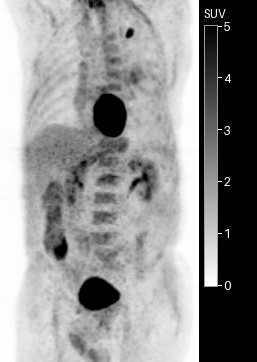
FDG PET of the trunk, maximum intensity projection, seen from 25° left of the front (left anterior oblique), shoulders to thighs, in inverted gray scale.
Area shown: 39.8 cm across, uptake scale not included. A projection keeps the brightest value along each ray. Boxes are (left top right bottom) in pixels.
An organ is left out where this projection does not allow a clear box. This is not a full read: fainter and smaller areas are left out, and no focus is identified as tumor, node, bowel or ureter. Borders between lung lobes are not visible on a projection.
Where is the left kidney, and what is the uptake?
At (122 155 163 210); peak above SUV 5, the top of the scale.
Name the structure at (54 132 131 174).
Stomach, peak SUV 4.9 in this picture.
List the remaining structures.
Right kidney: (54 151 94 212); peak above SUV 5, the top of the scale
Urinary bladder: (76 275 123 314); peak above SUV 5, the top of the scale
Liver: (25 124 109 198); projected value about SUV 2.3
Heart: (70 82 128 138); peak above SUV 5, the top of the scale
There is a focus of increased uptake in the left lung field, in or next to the left upper lobe (peak above SUV 5, the top of the scale), at (124 28 134 39). Increased uptake in the lower neck, near the midline covers (83 0 114 24) (peak above SUV 5, the top of the scale). A focus of increased uptake lies in the chest, left of the midline, at (128 68 143 84); peak SUV 3.8 in this picture. There is a focus of increased uptake in the lower neck, left of the midline (peak SUV 3.2 in this picture), at (129 1 143 15). Focal uptake in the chest, near the midline, at (100 38 108 54): peak SUV 3.0 in this picture. Focal uptake in the chest, right of the midline, at (78 88 82 91): peak SUV 3.0 in this picture.
Further increased uptake at (52 236 68 260) (peak above SUV 5, the top of the scale) lies outside the named organs, though on this projection it may overlap them.